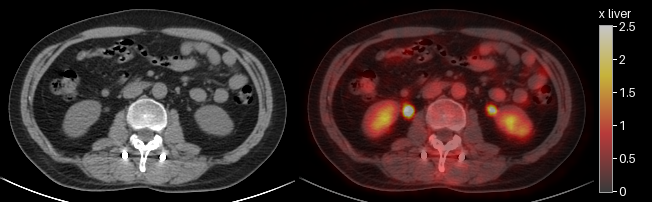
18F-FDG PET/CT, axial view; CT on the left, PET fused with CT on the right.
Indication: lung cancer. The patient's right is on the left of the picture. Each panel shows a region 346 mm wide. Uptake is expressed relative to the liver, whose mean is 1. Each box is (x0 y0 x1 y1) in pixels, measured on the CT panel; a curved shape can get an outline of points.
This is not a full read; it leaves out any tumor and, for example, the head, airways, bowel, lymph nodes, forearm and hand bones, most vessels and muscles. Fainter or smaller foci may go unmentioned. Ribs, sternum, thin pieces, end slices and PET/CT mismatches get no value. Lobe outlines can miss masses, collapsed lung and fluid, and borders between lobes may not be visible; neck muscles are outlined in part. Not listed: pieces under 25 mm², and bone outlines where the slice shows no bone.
The slice passes through the abdomen.
Structures:
- Left kidney: (194 105 233 135); mean uptake 1.2 times the liver's
- Right kidney: (63 100 100 136); mean uptake 1.2 times the liver's
- Aorta: (151 82 167 98)
- Inferior vena cava: (123 85 141 98)
- Left deep back muscles: (147 151 203 182); mean uptake 0.3 times the liver's
- Right deep back muscles: (85 151 137 180); mean uptake 0.3 times the liver's
- Left psoas: (167 112 181 141)
- Right psoas: (110 112 124 141); mean uptake 0.4 times the liver's
- Vertebrae (parts of two levels): (127 99 165 130) and (130 135 136 142) and (154 135 161 146) and (134 140 156 171); mean uptake 0.7 times the liver's
Increased uptake in or close to the left kidney lies at (190 107 196 112); peak above 2.5 times the liver's mean, the top of the scale.
There is also increased uptake at (105 106 114 116) (peak above 2.5 times the liver's mean, the top of the scale).